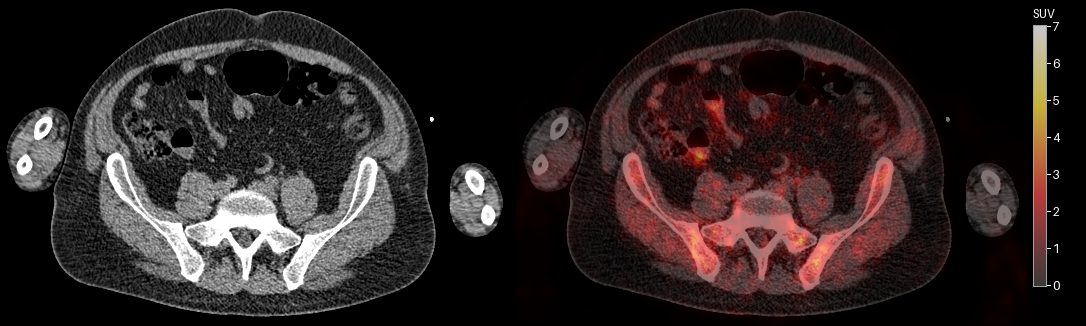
[18F]FDG PET/CT, axial slice; left: CT; right: fused PET/CT.
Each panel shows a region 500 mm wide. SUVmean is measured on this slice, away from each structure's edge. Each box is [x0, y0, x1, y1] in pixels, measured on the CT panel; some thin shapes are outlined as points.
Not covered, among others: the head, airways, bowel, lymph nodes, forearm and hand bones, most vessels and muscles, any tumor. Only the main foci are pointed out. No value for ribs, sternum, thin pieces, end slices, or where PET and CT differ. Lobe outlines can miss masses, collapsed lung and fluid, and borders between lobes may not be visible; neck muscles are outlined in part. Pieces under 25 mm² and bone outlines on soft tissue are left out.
Pelvic level.
| Structure | Location | Uptake |
|---|---|---|
| left iliac artery | [264, 174, 279, 185] | - |
| right iliac artery | [226, 176, 236, 185] | - |
| left iliac vein | [251, 180, 276, 199] | SUVmean 1.4 |
| right iliac vein | [214, 182, 228, 196] | - |
| left deep back muscles | [251, 260, 280, 293] | SUVmean 0.5 |
| right deep back muscles | [204, 253, 239, 292] | SUVmean 0.7 |
| left gluteus maximus | [312, 270, 350, 289] | SUVmean 0.5 |
| right gluteus maximus | [137, 260, 173, 278] | - |
| left gluteus medius | outline 380,180 387,186 393,209 390,232 368,252 336,269 314,275 311,272 314,260 334,237 363,216 | SUVmean 1.1 |
| right gluteus medius | outline 101,182 110,186 138,219 170,245 176,256 174,264 149,258 107,227 98,205 | SUVmean 1.3 |
| left iliopsoas | [280, 177, 316, 221] and outline 354,165 357,166 356,182 345,215 322,229 306,229 309,220 335,207 341,186 | SUVmean 0.8 |
| right iliopsoas | [132, 173, 211, 219] | SUVmean 1.1 |
| left ilium | outline 363,157 371,157 376,162 370,198 353,219 316,251 303,273 302,284 296,289 288,289 283,271 304,237 330,230 348,212 | SUVmean 2.3 |
| right ilium | outline 114,153 123,157 128,178 143,207 158,220 182,226 188,244 203,262 197,281 181,275 180,262 171,243 118,195 107,173 107,159 | SUVmean 2.2 |
| sacrum | outline 220,208 232,213 274,214 281,226 299,236 299,244 277,253 267,241 261,242 251,256 250,270 244,272 240,257 225,239 216,245 204,245 184,232 186,226 213,219 | SUVmean 2.0 |
| vertebra | [234, 191, 248, 196] | - |